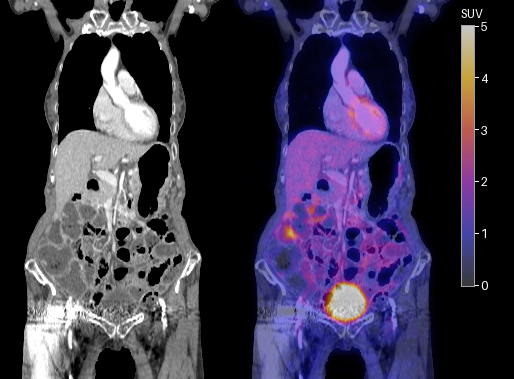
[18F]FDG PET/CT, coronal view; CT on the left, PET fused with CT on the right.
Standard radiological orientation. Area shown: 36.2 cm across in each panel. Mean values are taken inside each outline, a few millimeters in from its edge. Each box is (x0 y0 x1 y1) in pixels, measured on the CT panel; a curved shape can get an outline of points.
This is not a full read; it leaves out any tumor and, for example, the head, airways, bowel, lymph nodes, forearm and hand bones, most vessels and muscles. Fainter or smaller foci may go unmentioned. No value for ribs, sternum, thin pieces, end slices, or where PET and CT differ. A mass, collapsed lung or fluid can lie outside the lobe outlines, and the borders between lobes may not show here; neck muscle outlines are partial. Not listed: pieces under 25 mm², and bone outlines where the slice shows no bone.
The plane lies in the front part of the trunk.
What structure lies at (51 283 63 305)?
Right iliopsoas.
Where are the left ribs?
At (140 23 148 31) and (158 43 160 48) and (169 64 171 70) and (172 83 174 89) and (172 103 174 113) and (170 122 174 134) and (170 144 175 158).
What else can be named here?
Left ilium: outline 195,251 199,253 199,258 187,275 180,278 178,292 175,292 175,285 184,266 188,262 188,255; SUVmean 0.7
Right clavicle: (90 9 106 27); SUVmean 0.7
Left iliopsoas: (166 281 181 322); SUVmean 0.7
Left pubic bone: (117 311 143 339); SUVmean 1.0
Myocardium: outline 129,99 145,101 154,109 157,118 157,130 154,138 137,140 123,127 122,107 126,106; SUVmean 2.1, above the liver
Right upper lobe: (59 34 110 85); SUVmean 0.3, well below the liver
Liver: outline 78,129 87,129 104,137 112,137 126,143 150,145 136,160 125,155 118,158 116,164 107,170 99,170 96,166 102,158 100,155 90,157 89,170 86,174 87,179 83,187 70,195 61,211 54,217 56,209 54,169 57,148 68,133; SUVmean 1.7
Right gluteus minimus: (32 278 35 282)
Left lower lobe: (157 120 169 140)
Left humerus: (196 0 200 1)
Left clavicle: (123 11 136 27); SUVmean 0.6
Urinary bladder: (108 311 130 320); peak above SUV 5, the top of the scale
Right atrium: (90 88 112 127); SUVmean 1.3, below the liver
Right ventricle: (103 107 134 140); SUVmean 1.6, similar to the liver
Left femoral vein: (155 308 160 327)
Left upper lobe: (113 32 171 123); SUVmean 0.3, well below the liver
Pancreas: (90 180 115 204) and (129 171 139 192); SUVmean 1.5, similar to the liver
Left ventricle: (128 105 152 136) and (123 103 126 106); SUVmean 1.9, similar to the liver
Right hip bone: outline 67,304 70,304 73,308 77,306 81,310 91,311 111,323 114,326 113,337 109,337 100,325 90,322 83,316 83,312 81,314 76,312 70,318 64,316 63,322 52,320 50,316 52,308 59,308 60,306 64,308 and outline 29,259 35,261 42,275 53,287 54,294 51,294 51,289 47,282 43,284 27,269 26,263; SUVmean 0.8
Main pulmonary artery: (117 69 134 93); SUVmean 1.6, similar to the liver
Right lower lobe: (57 120 92 142)
Right middle lobe: (57 81 99 128); SUVmean 0.2, well below the liver
Left external iliac or femoral artery: (158 296 166 327)
Portal and splenic vein: (95 171 116 185) and (93 156 101 162) and (128 171 133 175); SUVmean 1.6, similar to the liver
Sternum: (100 23 132 35)
Stomach: (137 143 169 215); SUVmean 0.2, well below the liver
Right external iliac or femoral artery: (66 296 70 305)
Aorta: (100 49 126 104); SUVmean 1.4, below the liver
Right ribs: (82 24 92 33) and (59 64 61 70) and (55 83 58 89) and (55 103 58 110) and (55 124 58 132) and (53 146 56 155) and (50 171 52 179)
On PET there is increased uptake at (98 289 134 320), in or next to the urinary bladder (peak above SUV 5, the top of the scale).
There is also increased uptake at (105 283 125 290) (peak above SUV 5, the top of the scale).